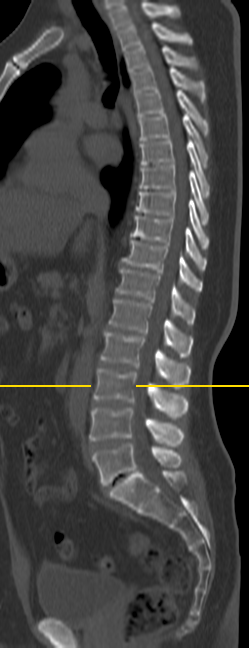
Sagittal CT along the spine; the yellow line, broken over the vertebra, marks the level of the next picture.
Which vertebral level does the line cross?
The line runs through the body of L3.
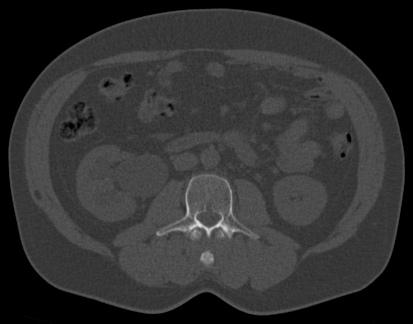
CT, axial slice, bone window.
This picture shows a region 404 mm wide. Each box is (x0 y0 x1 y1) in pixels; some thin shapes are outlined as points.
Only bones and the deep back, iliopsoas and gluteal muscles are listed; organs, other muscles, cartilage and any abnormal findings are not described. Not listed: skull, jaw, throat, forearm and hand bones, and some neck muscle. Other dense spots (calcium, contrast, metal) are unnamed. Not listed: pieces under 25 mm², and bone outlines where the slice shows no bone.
| Structure | Location |
|---|---|
| part of L2 | (201 251 213 264) and (192 229 200 238) and (217 231 223 236) |
| L3 vertebra | (157 174 257 238) |
| left deep back muscles | (217 237 291 285) |
| right deep back muscles | (124 234 200 282) |
| left psoas | (235 180 268 225) |
| right psoas | (149 180 180 222) |